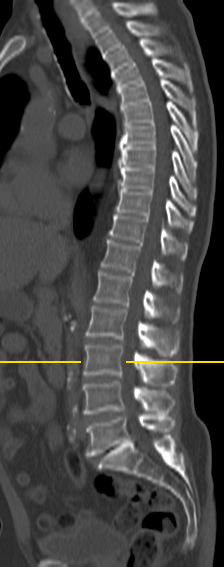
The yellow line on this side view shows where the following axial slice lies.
Level: L3.
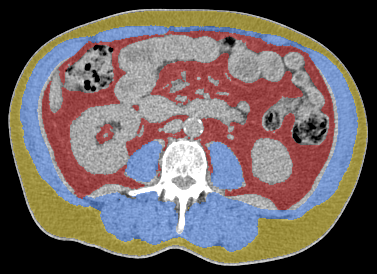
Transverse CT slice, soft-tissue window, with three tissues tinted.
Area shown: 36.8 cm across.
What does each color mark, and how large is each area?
Blue: skeletal muscle, 164 cm²
Red: visceral fat, 161 cm²
Yellow: subcutaneous fat, 135 cm²